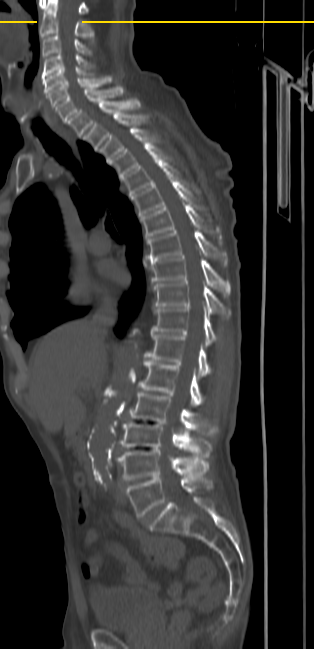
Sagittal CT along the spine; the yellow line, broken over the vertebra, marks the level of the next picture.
The line runs through the body of C2.
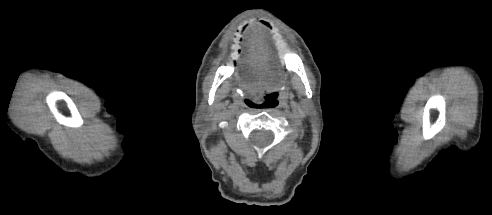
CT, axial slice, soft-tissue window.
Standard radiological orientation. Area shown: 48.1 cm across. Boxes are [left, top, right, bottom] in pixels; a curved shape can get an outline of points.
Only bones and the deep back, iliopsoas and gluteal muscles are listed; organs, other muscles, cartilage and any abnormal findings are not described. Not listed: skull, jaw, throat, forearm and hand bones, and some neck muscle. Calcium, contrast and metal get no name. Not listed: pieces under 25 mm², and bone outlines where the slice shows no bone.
Anatomy:
- Part of C1: [220, 122, 226, 127]
- C2: [238, 112, 287, 143] and [259, 149, 265, 156]
- Left humerus: [423, 94, 444, 138]
- Right humerus: [46, 91, 82, 127]